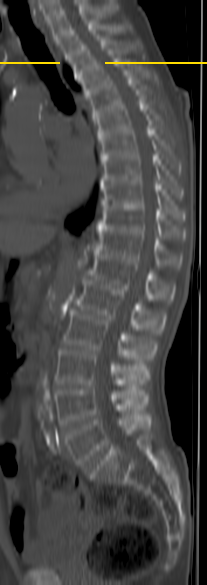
The yellow line on this side view shows where the following axial slice lies.
The line runs through the body of T3.
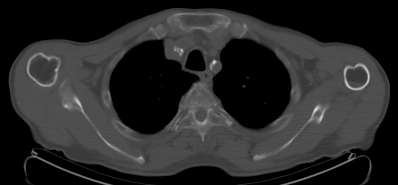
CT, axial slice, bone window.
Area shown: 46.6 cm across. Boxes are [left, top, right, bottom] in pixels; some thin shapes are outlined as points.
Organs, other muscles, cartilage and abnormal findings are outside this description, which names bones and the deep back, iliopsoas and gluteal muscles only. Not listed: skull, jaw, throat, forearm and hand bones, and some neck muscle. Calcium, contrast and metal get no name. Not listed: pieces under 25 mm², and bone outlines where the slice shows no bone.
| Structure | Location |
|---|---|
| T3 vertebra | [185, 83, 214, 107] |
| part of T4 | [175, 108, 225, 139] |
| left 3rd rib | [291, 87, 299, 101] |
| left 4th rib | [271, 115, 289, 131] and [213, 102, 231, 123] |
| right 3rd rib | [104, 92, 110, 107] |
| right 4th rib | [111, 119, 133, 138] and [170, 104, 185, 127] |
| sternum | [172, 13, 226, 31] |
| left humerus | [343, 63, 369, 90] |
| right humerus | [26, 52, 60, 87] |
| left scapula | outline 319,103 328,104 319,122 309,122 278,154 260,159 254,158 256,154 272,152 286,143 302,128 |
| right scapula | outline 64,81 100,134 111,144 141,156 142,162 110,147 78,110 70,110 63,105 59,87 |
| left deep back muscles | [206, 127, 232, 148] |
| right deep back muscles | [171, 129, 199, 150] |